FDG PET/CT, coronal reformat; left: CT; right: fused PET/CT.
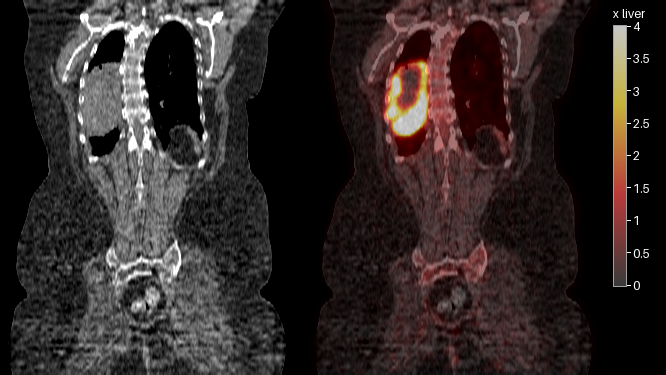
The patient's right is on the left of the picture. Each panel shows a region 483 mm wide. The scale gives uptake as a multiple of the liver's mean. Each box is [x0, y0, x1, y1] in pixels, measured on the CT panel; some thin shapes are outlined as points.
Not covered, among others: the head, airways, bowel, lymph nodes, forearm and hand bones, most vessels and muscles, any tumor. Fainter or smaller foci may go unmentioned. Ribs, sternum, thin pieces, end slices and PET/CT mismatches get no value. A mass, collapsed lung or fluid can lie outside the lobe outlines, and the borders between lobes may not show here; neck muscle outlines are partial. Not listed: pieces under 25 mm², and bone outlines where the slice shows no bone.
The plane lies in the back part of the trunk.
The left lower lobe is at [145, 31, 201, 146], mean uptake 0.3 times the liver's. Right lower lobe: [89, 128, 118, 152] and [89, 59, 96, 68] and [117, 53, 121, 58]. Left upper lobe [161, 22, 195, 80]: mean uptake 0.4 times the liver's. Right upper lobe, [95, 31, 124, 61], mean uptake 0.3 times the liver's. The spleen is at [188, 128, 201, 152]. The left deep back muscles are at [144, 153, 183, 255] and [145, 3, 164, 27], mean uptake 0.3 times the liver's. Right deep back muscles, [92, 153, 136, 265] and [122, 6, 140, 27], mean uptake 0.3 times the liver's. Left gluteus maximus [169, 247, 235, 374]: mean uptake 0.2 times the liver's. Right gluteus maximus [67, 256, 127, 374]: mean uptake 0.2 times the liver's. Left ilium [165, 241, 180, 274]: mean uptake 0.6 times the liver's. Right ilium: [106, 250, 116, 265]. Sacrum [113, 256, 172, 283]: mean uptake 0.6 times the liver's. Left scapula at outline 215,12 221,12 221,18 217,24 212,25 213,58 212,68 209,77 207,77 206,72 209,71 211,65 212,41 210,31 206,25 199,24 197,19 201,19 202,22 209,22. Right scapula at outline 81,16 87,16 88,24 92,25 93,28 99,28 104,22 110,22 110,24 106,24 97,33 92,33 86,46 75,53 69,66 69,71 66,72 66,80 63,80 64,69 67,68 73,53 88,40 89,31 81,21. Vertebrae (parts of 13 levels) [142, 9, 144, 15] and [158, 16, 162, 21] and [139, 22, 147, 27] and [125, 22, 140, 36] and [144, 31, 151, 36] and [128, 37, 144, 55] and [124, 53, 140, 68] and [122, 69, 140, 83] and [122, 81, 143, 96] and [125, 97, 143, 111] and [127, 109, 146, 124] and [143, 125, 149, 149] and [127, 128, 138, 149] and [148, 144, 154, 152] and [128, 147, 129, 152] and [138, 153, 142, 165] and [137, 172, 141, 186] and [138, 191, 140, 202]: mean uptake 0.8 times the liver's. Right ribs at [103, 22, 124, 33] and [125, 34, 128, 40] and [90, 44, 96, 55] and [84, 62, 87, 71] and [80, 78, 83, 86] and [78, 94, 83, 105] and [122, 112, 125, 118] and [78, 116, 81, 124] and [120, 128, 124, 136] and [80, 134, 84, 143] and [89, 156, 96, 161]. Left ribs at [164, 16, 191, 27] and [154, 28, 157, 33] and [195, 37, 200, 46] and [196, 53, 201, 61] and [198, 69, 201, 74] and [198, 81, 201, 90] and [198, 97, 201, 105] and [147, 109, 149, 118] and [200, 112, 204, 121] and [150, 128, 155, 136] and [203, 131, 206, 140] and [161, 150, 164, 155] and [199, 159, 204, 168].
An area of increased uptake lies in the chest, right of the midline, next to the right lower lobe, covering [80, 59, 123, 136]; peak above 4 times the liver's mean, the top of the scale.